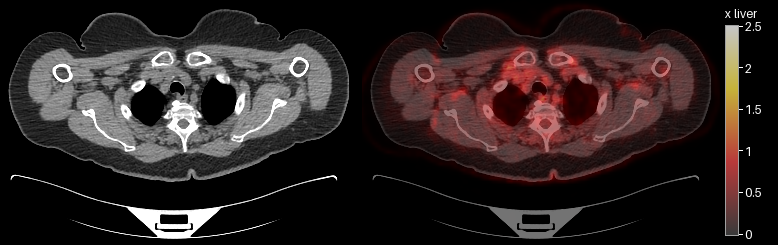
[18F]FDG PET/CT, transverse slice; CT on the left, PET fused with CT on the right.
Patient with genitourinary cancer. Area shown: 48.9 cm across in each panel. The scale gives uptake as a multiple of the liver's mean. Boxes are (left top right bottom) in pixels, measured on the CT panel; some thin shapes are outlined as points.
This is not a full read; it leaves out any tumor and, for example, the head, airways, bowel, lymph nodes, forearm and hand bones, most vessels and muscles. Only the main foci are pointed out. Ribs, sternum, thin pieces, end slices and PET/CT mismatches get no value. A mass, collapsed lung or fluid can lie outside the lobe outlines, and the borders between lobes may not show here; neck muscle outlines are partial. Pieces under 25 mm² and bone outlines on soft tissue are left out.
Lower neck and top of the chest.
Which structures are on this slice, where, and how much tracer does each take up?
Left upper lobe, (202 82 232 121), mean uptake 0.2 times the liver's. Right upper lobe (134 89 161 122): mean uptake 0.3 times the liver's. Left deep back muscles, (189 130 209 147), mean uptake 0.5 times the liver's. The right deep back muscles are at (158 130 180 148), mean uptake 0.5 times the liver's. Left clavicle, (187 52 211 65), mean uptake 0.5 times the liver's. Right clavicle (151 51 172 66): mean uptake 0.4 times the liver's. The left humerus is at (289 57 308 76), mean uptake 0.4 times the liver's. Right humerus (52 64 72 82): mean uptake 0.4 times the liver's. Left scapula: outline 276,98 284,100 285,103 273,111 266,123 246,134 241,141 236,141 232,138 233,135 242,135 260,126 269,116 272,104. The right scapula is at outline 88,109 93,110 96,124 100,129 111,138 119,140 127,145 133,146 133,149 125,150 124,146 120,142 111,139 100,132 97,129 92,118 83,113 83,110. The vertebrae (parts of two levels) are at (172 103 192 110) and (168 112 197 151), mean uptake 0.6 times the liver's. The right ribs are at (132 80 144 89) and (121 104 130 117) and (164 112 169 117). The left ribs are at (216 73 228 80) and (236 92 244 112) and (196 112 200 116).